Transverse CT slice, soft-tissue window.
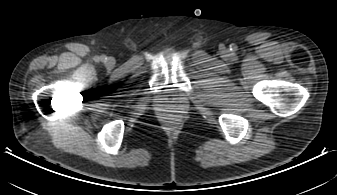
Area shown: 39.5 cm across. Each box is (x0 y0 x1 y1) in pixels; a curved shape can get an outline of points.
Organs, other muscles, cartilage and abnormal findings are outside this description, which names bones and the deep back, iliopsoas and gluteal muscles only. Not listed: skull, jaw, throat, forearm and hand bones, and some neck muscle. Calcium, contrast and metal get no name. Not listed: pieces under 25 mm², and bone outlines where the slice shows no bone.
The slice passes through the pelvis.
Left ischium at (219 114 247 143). The left pubic body is at (170 53 191 92). Right hip bone at (98 120 123 153). Right pubic body: (147 54 168 91). Left femur at (253 80 308 116). Right femur at (32 81 82 120). The left gluteus maximus is at (197 130 273 166). Right gluteus maximus: outline 54,129 72,132 108,156 143,151 148,159 143,165 137,166 114,166 91,160 59,147 51,137. Left iliopsoas at (242 55 265 78). Right iliopsoas: (81 64 92 75).